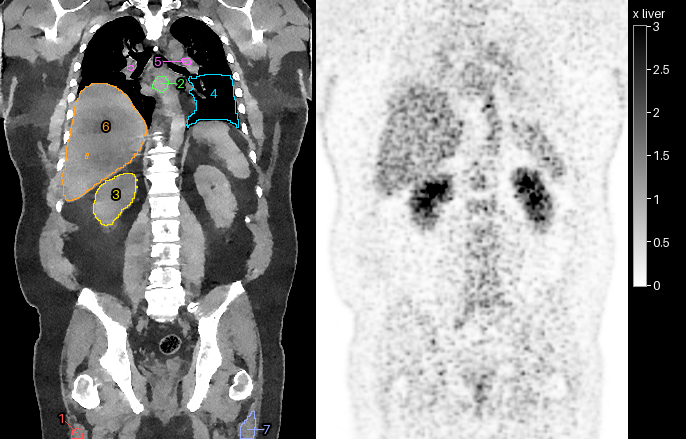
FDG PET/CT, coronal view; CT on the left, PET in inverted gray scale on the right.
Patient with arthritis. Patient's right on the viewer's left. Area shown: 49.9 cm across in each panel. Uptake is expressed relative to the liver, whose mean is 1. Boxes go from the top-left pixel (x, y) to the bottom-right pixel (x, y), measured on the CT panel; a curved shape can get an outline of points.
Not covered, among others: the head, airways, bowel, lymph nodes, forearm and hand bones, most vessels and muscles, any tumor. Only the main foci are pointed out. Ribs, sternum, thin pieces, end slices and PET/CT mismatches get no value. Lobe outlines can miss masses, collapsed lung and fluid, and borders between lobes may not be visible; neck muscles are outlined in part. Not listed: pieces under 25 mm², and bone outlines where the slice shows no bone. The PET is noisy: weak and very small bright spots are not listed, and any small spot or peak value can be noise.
The plane lies in the back part of the trunk.
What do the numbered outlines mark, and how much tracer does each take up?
1: right gluteus maximus
2: left atrium
3: right kidney, mean uptake 2.5 times the liver's
4: left lower lobe, mean uptake 0.4 times the liver's
5: pulmonary artery
6: liver, mean uptake on this slice 1.1 times the whole liver's mean
7: left gluteus maximus, mean uptake 0.2 times the liver's
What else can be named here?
Right adrenal gland: (133, 153) to (139, 159)
Left kidney: (194, 164) to (235, 227); mean uptake 2.2 times the liver's
Right lower lobe: outline (96, 75) (118, 80) (137, 79) (140, 86) (139, 92) (153, 98) (150, 123) (147, 124) (144, 116) (135, 107) (126, 91) (111, 82) (104, 82) (103, 80) (90, 82) (77, 92) (77, 86) (82, 78); mean uptake 0.4 times the liver's
Right middle lobe: (81, 64) to (125, 79); mean uptake 0.4 times the liver's
Left upper lobe: (170, 15) to (230, 77); mean uptake 0.4 times the liver's
Right upper lobe: (81, 15) to (143, 65); mean uptake 0.4 times the liver's
Spleen: (193, 120) to (249, 177); mean uptake 1.0 times the liver's
Aorta: (169, 113) to (184, 149) and (169, 40) to (182, 60); mean uptake 1.1 times the liver's
Left gluteus medius: (226, 295) to (256, 367); mean uptake 0.3 times the liver's
Right gluteus medius: (63, 308) to (91, 380); mean uptake 0.4 times the liver's
Left gluteus minimus: (218, 318) to (234, 365); mean uptake 0.4 times the liver's
Right gluteus minimus: (82, 314) to (106, 373); mean uptake 0.3 times the liver's
Left psoas: (179, 198) to (203, 287); mean uptake 0.4 times the liver's
Left iliopsoas: (200, 288) to (225, 314); mean uptake 0.2 times the liver's
Right psoas: (124, 200) to (149, 304); mean uptake 0.3 times the liver's
Right iliopsoas: (96, 294) to (130, 324); mean uptake 0.2 times the liver's
Left ilium, acetabulum and ischium: outline (234, 281) (240, 281) (243, 292) (232, 300) (221, 313) (215, 330) (216, 344) (221, 360) (210, 376) (205, 393) (197, 408) (191, 410) (187, 407) (187, 403) (196, 387) (196, 360) (201, 344) (198, 330) (199, 320) (206, 318) (219, 307) (229, 293); mean uptake 0.6 times the liver's
Right ilium, acetabulum and ischium: outline (84, 288) (90, 290) (95, 302) (104, 310) (104, 313) (125, 330) (125, 353) (129, 366) (130, 387) (132, 394) (142, 405) (139, 412) (133, 410) (126, 394) (112, 378) (112, 373) (101, 363) (101, 356) (107, 352) (107, 331) (92, 310) (77, 303) (77, 298); mean uptake 0.5 times the liver's
Sacrum: (157, 319) to (164, 320)
Left femur: (229, 370) to (251, 399); mean uptake 0.1 times the liver's
Right femur: (72, 374) to (98, 408) and (102, 363) to (115, 374); mean uptake 0.3 times the liver's
Left scapula: outline (221, 0) (225, 4) (238, 6) (239, 8) (247, 0) (252, 0) (249, 6) (251, 22) (255, 28) (262, 30) (262, 37) (255, 42) (252, 38) (249, 16) (243, 10) (237, 7) (229, 7) (222, 3); mean uptake 0.4 times the liver's
Right scapula: outline (51, 0) (57, 0) (57, 2) (63, 8) (66, 9) (68, 8) (76, 8) (83, 1) (86, 0) (80, 7) (77, 7) (75, 9) (65, 10) (64, 13) (57, 19) (56, 34) (54, 40) (52, 40) (50, 37) (46, 37) (46, 35) (44, 34) (44, 26) (48, 26) (50, 28) (55, 22) (56, 18) (56, 13) (51, 3); mean uptake 0.3 times the liver's
Vertebrae (parts of 11 levels): (130, 0) to (179, 18) and (145, 19) to (162, 34) and (152, 36) to (157, 38) and (154, 135) to (160, 138) and (152, 145) to (171, 149) and (149, 154) to (174, 169) and (147, 173) to (177, 192) and (149, 195) to (179, 215) and (152, 220) to (179, 239) and (151, 243) to (179, 263) and (147, 266) to (181, 288) and (145, 289) to (183, 314); mean uptake 0.9 times the liver's
Right ribs: (119, 1) to (129, 10) and (140, 18) to (143, 23) and (90, 25) to (97, 32) and (80, 45) to (84, 52) and (74, 63) to (79, 70) and (70, 80) to (76, 85) and (68, 94) to (74, 102) and (66, 111) to (71, 119) and (63, 133) to (67, 144) and (57, 160) to (62, 170) and (56, 201) to (61, 212)
Left ribs: (202, 16) to (212, 24) and (163, 19) to (168, 25) and (221, 36) to (226, 43) and (227, 54) to (232, 62) and (232, 73) to (238, 79) and (235, 89) to (241, 95) and (239, 104) to (243, 113) and (242, 123) to (246, 133) and (250, 151) to (255, 163) and (257, 186) to (260, 197) and (244, 216) to (249, 222)
On PET there is increased uptake at (199, 171) to (232, 222) and (201, 170) to (203, 174), in or next to the left kidney (highest among them: peak over 3 x liver, where the scale ends). On PET there is increased uptake at (96, 180) to (131, 217) and (98, 190) to (100, 194), in or next to the right kidney (highest among them: peak over 3 x liver, where the scale ends).